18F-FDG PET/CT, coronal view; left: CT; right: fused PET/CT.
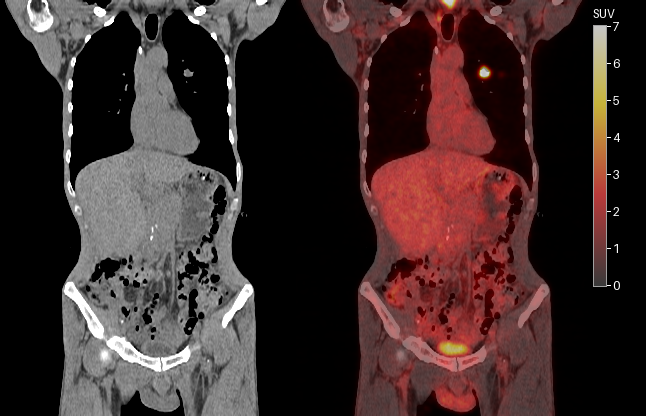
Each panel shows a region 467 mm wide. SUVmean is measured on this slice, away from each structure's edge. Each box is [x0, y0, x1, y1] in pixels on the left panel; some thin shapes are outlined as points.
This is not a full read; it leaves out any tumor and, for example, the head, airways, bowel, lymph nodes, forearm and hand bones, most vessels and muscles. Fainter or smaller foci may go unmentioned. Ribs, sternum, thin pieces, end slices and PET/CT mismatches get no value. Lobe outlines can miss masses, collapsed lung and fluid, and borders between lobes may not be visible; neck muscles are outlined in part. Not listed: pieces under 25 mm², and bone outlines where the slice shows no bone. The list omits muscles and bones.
The plane lies in the middle of the trunk.
| Structure | Location | Uptake |
|---|---|---|
| urinary bladder | [141, 343, 175, 357] | peak SUV 6.0 in this picture |
| liver | [74, 150, 197, 258] | SUVmean about 2.4 |
| left lower lobe | [191, 114, 235, 186] | SUVmean about 0.4 |
| right lower lobe | [70, 127, 132, 186] | SUVmean about 0.4 |
| right middle lobe | [72, 92, 134, 134] | SUVmean about 0.4 |
| left upper lobe | [162, 11, 226, 130] | SUVmean about 0.4 |
| right upper lobe | [72, 13, 139, 95] | SUVmean about 0.4 |
| pancreas | [148, 189, 181, 214] | SUVmean about 2.1 |
| stomach | [174, 167, 217, 241] | SUVmean about 1.5 |
| myocardium | outline 171,109 184,112 197,129 200,145 195,153 180,155 161,147 157,143 155,124 163,140 176,150 188,152 196,145 196,137 187,120 179,115 170,113 | SUVmean about 1.5 |
| right atrium | [128, 99, 153, 143] | SUVmean about 1.8 |
| left ventricle | [155, 111, 195, 151] | SUVmean about 1.9 |
| right ventricle | [150, 137, 156, 143] | - |
| aorta | [140, 49, 167, 113] and [151, 227, 158, 248] | SUVmean about 1.9 |
| left external iliac artery | [196, 322, 200, 329] | - |
| left femoral artery | [207, 360, 211, 366] | - |
| right external iliac artery | [119, 317, 122, 323] | - |
| left external iliac or femoral vein | [193, 328, 198, 342] | - |
| left femoral vein | [201, 358, 204, 363] | - |
| right external iliac vein | [121, 322, 125, 333] | - |
| inferior vena cava | [132, 142, 143, 153] | - |
| portal and splenic vein | [137, 180, 145, 188] | - |
| pulmonary artery | [156, 73, 174, 100] | SUVmean about 1.8 |
There is a focus of increased uptake in the left lung field, in or next to the left upper lobe (peak over SUV 7, where the scale ends), at [182, 66, 193, 78]. Focal uptake in the lower neck or upper chest, near the midline, at [145, 0, 159, 8]: peak over SUV 7, where the scale ends. There is a focus of increased uptake in the chest, near the midline (peak SUV 3.8 in this picture), at [140, 15, 143, 20].